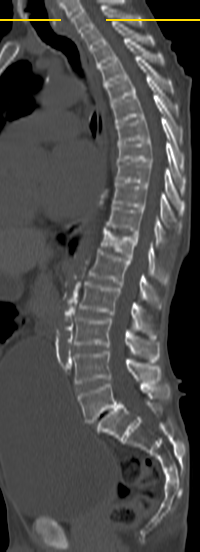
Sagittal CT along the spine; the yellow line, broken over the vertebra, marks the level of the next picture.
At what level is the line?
The line crosses the T1 vertebral body.
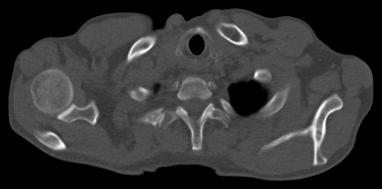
Axial CT, bone window.
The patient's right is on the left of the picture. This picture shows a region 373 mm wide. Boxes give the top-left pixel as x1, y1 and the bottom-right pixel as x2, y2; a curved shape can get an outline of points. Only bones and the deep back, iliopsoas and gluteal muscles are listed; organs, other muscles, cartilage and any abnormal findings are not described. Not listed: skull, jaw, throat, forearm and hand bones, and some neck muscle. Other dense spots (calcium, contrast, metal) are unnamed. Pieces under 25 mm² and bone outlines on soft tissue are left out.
| Structure | Location |
|---|---|
| T1 vertebra | x1=178 y1=78 x2=210 y2=99 and x1=181 y1=114 x2=204 y2=148 |
| part of T2 | x1=201 y1=103 x2=229 y2=127 and x1=159 y1=106 x2=186 y2=128 |
| left 1st rib | x1=253 y1=69 x2=270 y2=80 |
| left 2nd rib | x1=258 y1=88 x2=287 y2=116 and x1=221 y1=100 x2=232 y2=114 |
| right 1st rib | x1=130 y1=88 x2=149 y2=100 |
| right 2nd rib | x1=141 y1=109 x2=162 y2=124 |
| left clavicle | x1=217 y1=22 x2=249 y2=46 |
| right clavicle | x1=126 y1=36 x2=154 y2=64 |
| right humerus | x1=30 y1=68 x2=74 y2=115 |
| left scapula | outline 332,94 336,94 343,104 325,122 326,134 321,148 326,158 324,163 314,164 313,141 309,135 298,135 274,146 266,146 281,136 306,127 319,104 |
| right scapula | x1=56 y1=100 x2=98 y2=124 and x1=34 y1=130 x2=65 y2=149 |
| left deep back muscles | x1=204 y1=123 x2=232 y2=151 |
| right deep back muscles | x1=159 y1=121 x2=187 y2=148 |